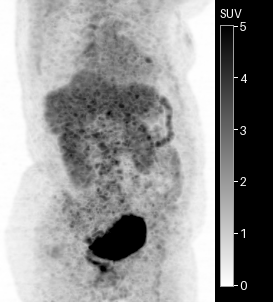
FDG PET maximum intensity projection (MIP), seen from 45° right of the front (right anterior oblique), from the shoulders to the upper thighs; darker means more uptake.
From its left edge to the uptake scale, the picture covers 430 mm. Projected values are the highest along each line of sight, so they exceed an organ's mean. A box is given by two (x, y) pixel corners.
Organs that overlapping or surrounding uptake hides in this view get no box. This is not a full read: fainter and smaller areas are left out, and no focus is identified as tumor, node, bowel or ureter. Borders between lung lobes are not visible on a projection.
| Structure | Location | Uptake |
|---|---|---|
| liver | (42, 68)-(163, 138) | projected value about SUV 3.1 |
| right kidney | (55, 110)-(94, 168) | peak SUV 4.4 in this picture |
| left kidney | (117, 112)-(160, 176) | peak SUV 4.7 in this picture |
| urinary bladder | (87, 212)-(148, 263) | peak above SUV 5, the top of the scale |
Further areas of uptake project over the abdomen or pelvis at (87, 257)-(108, 272); peak above SUV 5, the top of the scale.